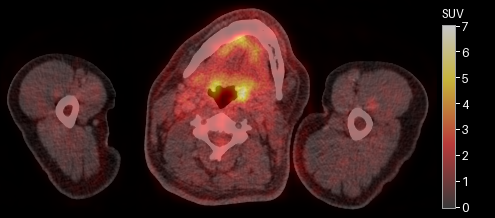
18F-FDG PET/CT, axial view; PET fused with CT.
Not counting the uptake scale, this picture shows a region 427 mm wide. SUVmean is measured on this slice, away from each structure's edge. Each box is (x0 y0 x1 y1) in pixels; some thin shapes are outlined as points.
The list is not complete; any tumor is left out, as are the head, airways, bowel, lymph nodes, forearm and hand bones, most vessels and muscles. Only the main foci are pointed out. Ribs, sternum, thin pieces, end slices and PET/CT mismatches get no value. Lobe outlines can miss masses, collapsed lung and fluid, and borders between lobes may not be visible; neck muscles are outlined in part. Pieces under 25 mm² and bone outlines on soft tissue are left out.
Level of the middle cervical spine.
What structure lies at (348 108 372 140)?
Left humerus, SUVmean 1.0.
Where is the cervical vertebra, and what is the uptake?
Outline 218,113 228,116 238,130 243,128 241,122 244,119 251,127 245,132 245,140 232,144 218,160 210,158 212,147 193,134 196,127 190,123 198,115 200,124 205,125 207,119; SUVmean 1.9.
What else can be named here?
Right humerus: (56 95 78 127); SUVmean 1.1
Increased uptake at the level of the middle of the neck, near the midline, in front of the spine covers (193 71 265 103) (peak SUV 6.3 in this picture). A focus of increased uptake lies at the level of the middle of the neck, over 4 cm in front of the spine, at (217 34 261 65); peak SUV 4.8 in this picture.